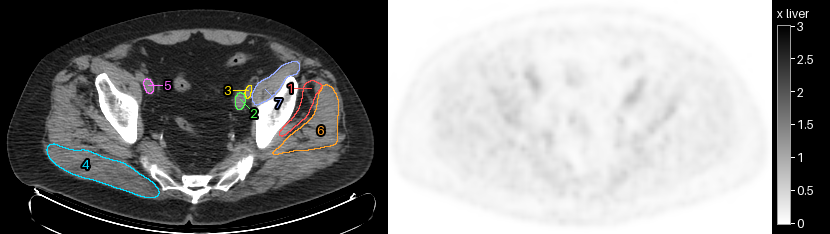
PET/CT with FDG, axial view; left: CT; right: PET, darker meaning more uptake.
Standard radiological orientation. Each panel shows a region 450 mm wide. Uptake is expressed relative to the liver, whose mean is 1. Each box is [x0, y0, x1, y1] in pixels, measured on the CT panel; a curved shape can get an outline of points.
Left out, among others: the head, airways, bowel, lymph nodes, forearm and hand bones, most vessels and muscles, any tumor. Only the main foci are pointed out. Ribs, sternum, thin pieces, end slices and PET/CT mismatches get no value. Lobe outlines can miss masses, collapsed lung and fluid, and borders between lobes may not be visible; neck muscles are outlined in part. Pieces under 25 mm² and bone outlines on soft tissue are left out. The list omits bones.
Pelvis.
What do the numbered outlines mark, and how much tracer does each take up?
1: left gluteus minimus, mean uptake 0.2 times the liver's
2: left external iliac vein
3: left external iliac artery
4: right gluteus maximus, mean uptake 0.2 times the liver's
5: right external iliac vein
6: left gluteus medius, mean uptake 0.2 times the liver's
7: left iliopsoas, mean uptake 0.2 times the liver's
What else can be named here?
Right external iliac artery: [136, 72, 144, 81]
Left deep back muscles: [213, 192, 220, 196]
Left gluteus maximus: [235, 150, 335, 196]; mean uptake 0.2 times the liver's
Right gluteus medius: [48, 87, 95, 149]; mean uptake 0.3 times the liver's
Right gluteus minimus: outline 81,78 85,80 96,108 115,130 117,138 98,128 77,102 74,85; mean uptake 0.3 times the liver's
Right iliopsoas: [91, 60, 139, 98]; mean uptake 0.3 times the liver's